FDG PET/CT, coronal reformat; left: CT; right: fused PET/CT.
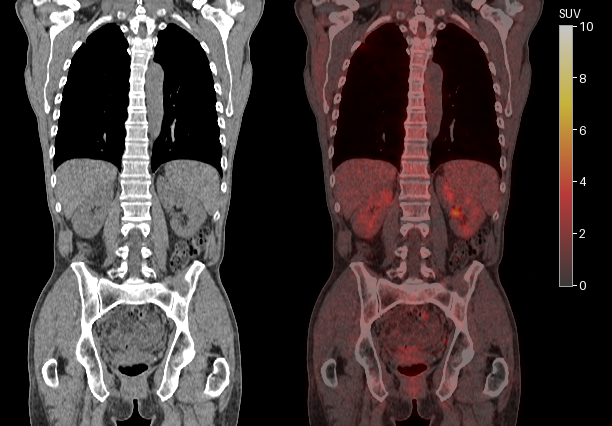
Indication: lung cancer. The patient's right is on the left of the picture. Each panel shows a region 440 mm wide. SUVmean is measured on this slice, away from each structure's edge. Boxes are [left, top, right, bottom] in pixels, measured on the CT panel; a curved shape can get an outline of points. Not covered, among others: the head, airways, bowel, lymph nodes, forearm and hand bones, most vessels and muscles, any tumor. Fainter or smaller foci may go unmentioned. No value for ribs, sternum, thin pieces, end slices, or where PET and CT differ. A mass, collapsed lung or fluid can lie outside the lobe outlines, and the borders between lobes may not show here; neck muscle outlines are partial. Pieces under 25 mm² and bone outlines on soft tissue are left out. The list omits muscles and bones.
The plane lies in the back part of the trunk.
[{"structure": "left kidney", "location": "[158, 182, 204, 235]", "uptake": "SUVmean 1.9"}, {"structure": "right kidney", "location": "[71, 188, 112, 235]", "uptake": "SUVmean 2.0"}, {"structure": "liver", "location": "[57, 160, 117, 219]", "uptake": "SUVmean 1.5"}, {"structure": "left lower lobe", "location": "[151, 71, 221, 174]", "uptake": "SUVmean 0.4"}, {"structure": "right lower lobe", "location": "[54, 79, 128, 168]", "uptake": "SUVmean 0.4"}, {"structure": "left upper lobe", "location": "[154, 24, 211, 76]", "uptake": "SUVmean 0.4"}, {"structure": "right upper lobe", "location": "[64, 24, 129, 89]", "uptake": "SUVmean 0.5"}, {"structure": "spleen", "location": "[165, 160, 219, 213]", "uptake": "SUVmean 1.5"}, {"structure": "aorta", "location": "[145, 64, 162, 140]", "uptake": "SUVmean 1.1"}]
On PET there is increased uptake at [173, 208, 179, 215], in or next to the left kidney (peak SUV 5.4 in this picture).